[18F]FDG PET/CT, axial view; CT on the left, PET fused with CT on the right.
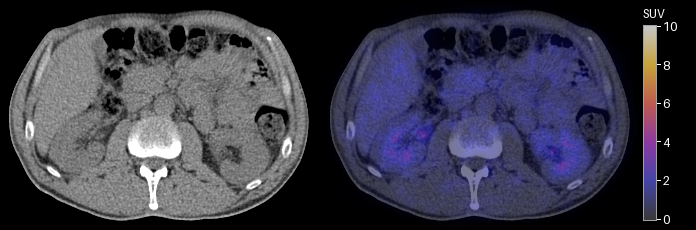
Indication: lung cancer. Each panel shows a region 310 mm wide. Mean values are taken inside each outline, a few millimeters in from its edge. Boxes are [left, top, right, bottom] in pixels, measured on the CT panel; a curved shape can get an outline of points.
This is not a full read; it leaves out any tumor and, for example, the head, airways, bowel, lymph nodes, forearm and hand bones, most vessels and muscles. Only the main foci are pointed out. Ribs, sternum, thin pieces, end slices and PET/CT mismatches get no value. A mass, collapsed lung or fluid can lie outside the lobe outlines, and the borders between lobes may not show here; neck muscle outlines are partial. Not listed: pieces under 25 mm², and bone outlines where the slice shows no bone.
The slice passes through the abdomen.
| Structure | Location | Uptake |
|---|---|---|
| gallbladder | [92, 38, 104, 55] | - |
| left kidney | [220, 131, 267, 181] | SUVmean 1.9 |
| right kidney | [49, 111, 102, 171] | SUVmean 1.8 |
| liver | [34, 28, 102, 154] | SUVmean 1.4 |
| pancreas | [125, 65, 164, 92] | SUVmean 1.5 |
| aorta | [154, 95, 174, 114] | SUVmean 1.0 |
| inferior vena cava | [128, 91, 150, 109] | SUVmean 1.1 |
| left deep back muscles | [159, 176, 230, 212] | SUVmean 0.6 |
| right deep back muscles | [72, 173, 147, 211] | SUVmean 0.7 |
| left psoas | [183, 125, 201, 164] | SUVmean 0.6 |
| right psoas | [106, 124, 125, 163] | SUVmean 0.8 |
| vertebra | [129, 138, 179, 158] and outline 142,167 150,170 152,176 162,168 165,168 167,172 164,177 162,175 158,179 154,188 156,207 149,206 151,195 148,179 140,174 | - |
| right ribs | [26, 121, 33, 137] and [46, 165, 59, 175] | - |
| left ribs | [282, 138, 291, 154] and [246, 179, 261, 187] | - |